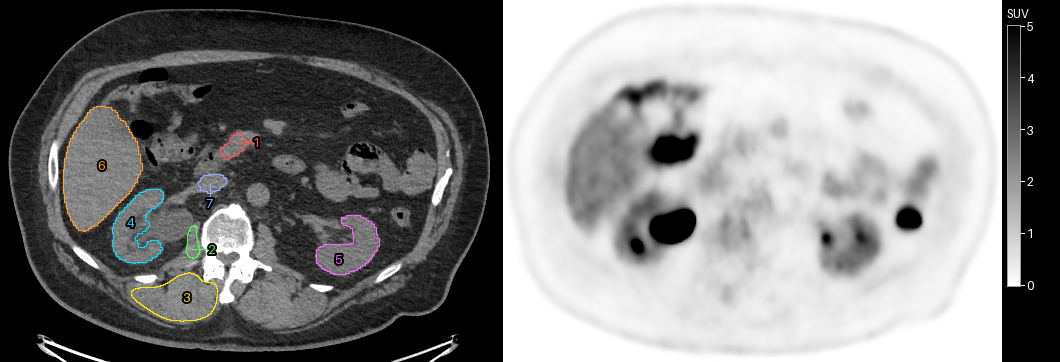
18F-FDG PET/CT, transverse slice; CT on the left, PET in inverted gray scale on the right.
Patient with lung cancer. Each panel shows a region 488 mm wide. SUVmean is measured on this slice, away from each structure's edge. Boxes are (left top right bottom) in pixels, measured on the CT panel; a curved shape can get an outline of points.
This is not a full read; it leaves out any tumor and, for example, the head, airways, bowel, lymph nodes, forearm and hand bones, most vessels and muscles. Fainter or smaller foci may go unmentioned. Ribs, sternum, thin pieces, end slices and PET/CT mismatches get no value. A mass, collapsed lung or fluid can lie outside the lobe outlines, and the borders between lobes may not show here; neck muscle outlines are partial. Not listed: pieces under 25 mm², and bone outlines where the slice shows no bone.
The slice passes through the abdomen.
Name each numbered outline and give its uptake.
1: pancreas, mean SUV 1.4
2: right psoas muscle, mean SUV 0.6
3: right paraspinal muscles, mean SUV 0.5
4: right kidney, mean SUV 3.1
5: left kidney, mean SUV 2.8
6: liver, mean SUV 2.4
7: IVC, mean SUV 1.8
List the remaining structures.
Aorta: (246 183 269 205); mean SUV 1.4
Left paraspinal muscles: (237 272 319 325); mean SUV 0.4
Left psoas muscle: (256 226 273 258); mean SUV 0.6
Vertebrae (parts of two levels): (202 206 270 281) and (212 268 223 277) and (230 268 240 279) and (220 281 232 302); mean SUV 1.6
Right ribs: (49 143 57 186) and (74 247 97 267) and (136 276 155 281)
Left ribs: (433 182 446 204) and (377 264 400 281) and (311 285 331 291)
On PET there is increased uptake at (320 234 327 243) and (354 233 361 242), in or next to the left kidney (highest among them: peak above the display maximum of SUV 5). On PET there is increased uptake at (127 237 141 254) and (146 208 192 243), in or next to the right kidney (brightest of these: peak above the display maximum of SUV 5).
There is increased uptake outside the named organs at (394 207 418 228) (peak above the display maximum of SUV 5). Uptake is also increased at (147 135 192 163) and (124 87 150 102) (highest among them: peak above the display maximum of SUV 5).